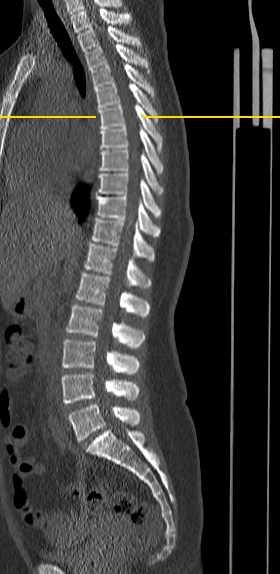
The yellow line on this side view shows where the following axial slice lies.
The line runs through the body of T6.
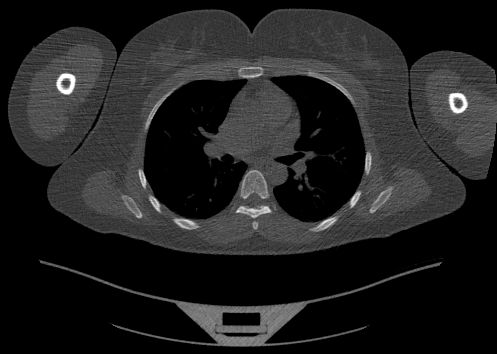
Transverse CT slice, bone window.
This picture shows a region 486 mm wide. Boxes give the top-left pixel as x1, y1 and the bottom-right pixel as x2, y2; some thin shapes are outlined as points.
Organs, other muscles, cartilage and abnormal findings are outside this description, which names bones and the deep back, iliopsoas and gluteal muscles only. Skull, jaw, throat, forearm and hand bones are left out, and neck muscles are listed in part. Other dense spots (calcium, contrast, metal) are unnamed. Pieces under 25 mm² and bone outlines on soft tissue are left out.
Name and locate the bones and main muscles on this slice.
| Structure | Location |
|---|---|
| part of T5 | x1=253 y1=222 x2=256 y2=228 |
| T6 vertebra | x1=240 y1=171 x2=267 y2=198 and x1=237 y1=206 x2=270 y2=217 |
| left 3rd rib | x1=318 y1=74 x2=353 y2=102 |
| left 4th rib | x1=365 y1=152 x2=370 y2=174 |
| left 5th rib | x1=349 y1=191 x2=360 y2=207 |
| left 6th rib | x1=310 y1=216 x2=337 y2=231 |
| right 3rd rib | x1=145 y1=92 x2=170 y2=130 |
| right 4th rib | x1=139 y1=169 x2=146 y2=186 |
| right 5th rib | x1=150 y1=195 x2=160 y2=211 |
| right 6th rib | x1=174 y1=218 x2=200 y2=228 |
| sternum | x1=238 y1=66 x2=263 y2=78 |
| left humerus | x1=447 y1=92 x2=468 y2=113 |
| right humerus | x1=55 y1=72 x2=75 y2=95 |
| left scapula | x1=370 y1=187 x2=391 y2=212 |
| right scapula | x1=122 y1=196 x2=141 y2=217 |
| left deep back muscles | x1=261 y1=215 x2=292 y2=236 |
| right deep back muscles | x1=216 y1=215 x2=250 y2=234 |